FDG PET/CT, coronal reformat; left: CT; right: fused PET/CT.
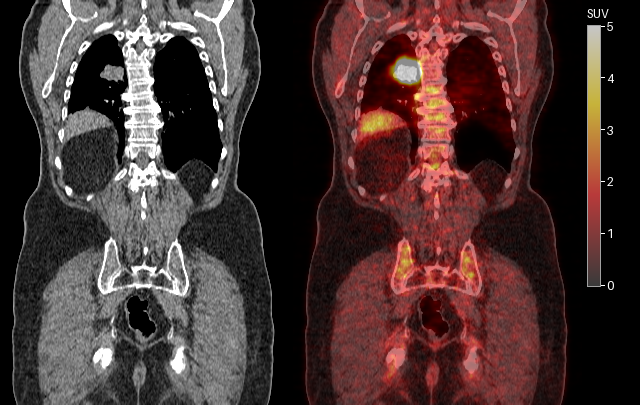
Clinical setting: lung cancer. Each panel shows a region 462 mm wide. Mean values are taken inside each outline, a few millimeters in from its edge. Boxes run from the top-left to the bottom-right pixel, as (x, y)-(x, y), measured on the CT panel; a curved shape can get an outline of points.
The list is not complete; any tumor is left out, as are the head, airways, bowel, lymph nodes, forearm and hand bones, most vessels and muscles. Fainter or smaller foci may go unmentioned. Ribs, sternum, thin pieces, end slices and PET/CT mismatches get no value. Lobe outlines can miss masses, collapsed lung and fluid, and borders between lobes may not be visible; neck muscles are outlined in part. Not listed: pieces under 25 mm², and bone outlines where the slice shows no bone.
The plane lies in the back part of the trunk.
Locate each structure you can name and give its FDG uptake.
[{"structure": "liver", "location": "(65, 111)-(109, 138)", "uptake": "SUVmean about 2.9"}, {"structure": "left lower lobe", "location": "(153, 37)-(221, 171)", "uptake": "SUVmean about 0.6"}, {"structure": "right lower lobe", "location": "outline (115, 45) (121, 53) (119, 55) (115, 53) (104, 55) (99, 63) (94, 66) (93, 76) (98, 81) (108, 84) (108, 88) (111, 86) (124, 88) (119, 94) (123, 116) (123, 143) (119, 162) (120, 137) (118, 127) (105, 113) (92, 108) (83, 108) (82, 110) (68, 113) (71, 86) (83, 56) (106, 47) (114, 47)", "uptake": "SUVmean about 0.7"}, {"structure": "right upper lobe", "location": "(86, 36)-(114, 53)"}, {"structure": "left deep back muscles", "location": "(147, 180)-(185, 265) and (147, 0)-(166, 29)", "uptake": "SUVmean about 1.0"}, {"structure": "right deep back muscles", "location": "(97, 187)-(141, 263) and (120, 0)-(139, 29)", "uptake": "SUVmean about 0.9"}, {"structure": "left gluteus maximus", "location": "(181, 251)-(243, 404)", "uptake": "SUVmean about 0.8"}, {"structure": "right gluteus maximus", "location": "(40, 249)-(95, 404)", "uptake": "SUVmean about 0.8"}, {"structure": "left ilium", "location": "(167, 240)-(187, 295)", "uptake": "SUVmean about 2.1"}, {"structure": "left ischium", "location": "(170, 347)-(184, 372)", "uptake": "SUVmean about 0.9"}, {"structure": "left hip bone", "location": "(167, 332)-(171, 338)"}, {"structure": "right ilium", "location": "(98, 236)-(119, 293)", "uptake": "SUVmean about 2.2"}, {"structure": "right ischium", "location": "(93, 347)-(111, 366)", "uptake": "SUVmean about 1.4"}, {"structure": "sacrum", "location": "(111, 261)-(174, 293)", "uptake": "SUVmean about 1.4"}, {"structure": "left scapula", "location": "outline (224, 0) (233, 0) (226, 14) (218, 22) (226, 69) (225, 95) (221, 91) (225, 73) (221, 41) (216, 26) (213, 21) (206, 20) (202, 16) (195, 16) (196, 11) (198, 11) (205, 17) (217, 17)", "uptake": "SUVmean about 1.0"}, {"structure": "right scapula", "location": "outline (62, 0) (69, 0) (69, 8) (73, 17) (80, 17) (81, 19) (86, 19) (87, 17) (89, 19) (95, 11) (96, 16) (86, 21) (77, 18) (72, 24) (61, 43) (53, 78) (50, 82) (50, 89) (47, 95) (43, 96) (43, 86) (53, 72) (60, 41) (66, 28) (71, 23)", "uptake": "SUVmean about 1.5"}, {"structure": "vertebrae (parts of 15 levels)", "location": "(141, 0)-(145, 8) and (140, 15)-(146, 23) and (160, 21)-(165, 29) and (136, 24)-(149, 35) and (124, 30)-(137, 42) and (143, 32)-(159, 46) and (126, 49)-(147, 66) and (127, 67)-(152, 81) and (123, 82)-(151, 95) and (122, 96)-(158, 110) and (123, 109)-(159, 123) and (125, 124)-(162, 141) and (129, 144)-(155, 158) and (128, 161)-(158, 188) and (152, 178)-(157, 185) and (128, 180)-(133, 188) and (141, 191)-(145, 207) and (141, 212)-(144, 216) and (144, 247)-(146, 252)", "uptake": "SUVmean about 2.3"}, {"structure": "right ribs", "location": "(96, 24)-(110, 31) and (114, 32)-(124, 40) and (79, 41)-(89, 53) and (122, 45)-(127, 55) and (71, 62)-(76, 72) and (67, 77)-(72, 85) and (64, 90)-(69, 100) and (62, 107)-(66, 119) and (59, 129)-(62, 141) and (125, 146)-(128, 156) and (56, 157)-(59, 168) and (115, 169)-(125, 181) and (66, 186)-(70, 194) and (87, 195)-(91, 200)"}, {"structure": "left ribs", "location": "(172, 22)-(195, 31) and (159, 34)-(173, 42) and (191, 37)-(203, 48) and (148, 49)-(154, 57) and (199, 52)-(207, 61) and (205, 66)-(210, 76) and (209, 81)-(215, 93) and (213, 99)-(217, 110) and (218, 120)-(221, 130) and (157, 146)-(159, 153) and (221, 148)-(225, 158) and (163, 171)-(174, 179) and (211, 178)-(217, 186)"}]
Focal uptake in the right lung field, in or next to the right lower lobe, at (100, 56)-(128, 83): peak over SUV 5, where the scale ends.